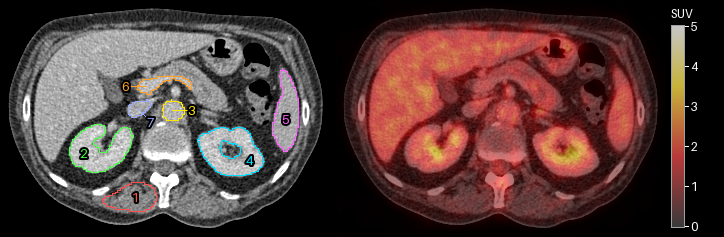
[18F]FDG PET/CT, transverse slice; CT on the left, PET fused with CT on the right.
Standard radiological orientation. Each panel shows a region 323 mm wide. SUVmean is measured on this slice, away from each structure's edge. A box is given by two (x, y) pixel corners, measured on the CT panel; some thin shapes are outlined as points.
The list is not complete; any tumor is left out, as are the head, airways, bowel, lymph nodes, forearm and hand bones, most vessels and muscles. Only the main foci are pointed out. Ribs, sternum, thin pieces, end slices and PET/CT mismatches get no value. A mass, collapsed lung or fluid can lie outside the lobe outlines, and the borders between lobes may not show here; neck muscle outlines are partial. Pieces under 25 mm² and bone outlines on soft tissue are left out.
The slice passes through the abdomen.
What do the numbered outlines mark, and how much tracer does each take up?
1: right deep back muscles, SUVmean 0.7
2: right kidney, SUVmean 2.0, similar to the liver
3: aorta, SUVmean 1.8, similar to the liver
4: left kidney, SUVmean 2.2, similar to the liver
5: spleen, SUVmean 1.9, similar to the liver
6: portal and splenic vein, SUVmean 1.4, below the liver
7: inferior vena cava, SUVmean 1.3, below the liver
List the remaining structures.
Left adrenal gland: (200, 110)-(214, 115)
Gallbladder: (102, 78)-(116, 90)
Liver: (34, 30)-(214, 160); SUVmean 2.0
Pancreas: outline (180, 59) (190, 62) (221, 88) (227, 98) (227, 109) (211, 109) (199, 103) (192, 92) (191, 81) (182, 75) (148, 78) (155, 70); SUVmean 1.5, below the liver
Stomach: (202, 38)-(242, 75); SUVmean 1.4, below the liver
Left deep back muscles: (172, 182)-(228, 215); SUVmean 0.6
Right psoas: (135, 156)-(139, 163)
Vertebra: (146, 153)-(189, 162) and (150, 173)-(177, 206); SUVmean 1.6
Right ribs: (23, 95)-(28, 118) and (49, 173)-(65, 186) and (92, 187)-(108, 194)
Left ribs: (303, 101)-(308, 123) and (272, 162)-(288, 181) and (222, 192)-(238, 198)